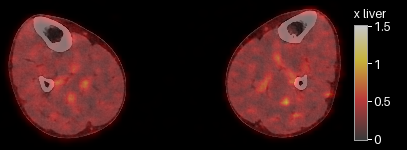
PET/CT with FDG, axial view; PET fused with CT.
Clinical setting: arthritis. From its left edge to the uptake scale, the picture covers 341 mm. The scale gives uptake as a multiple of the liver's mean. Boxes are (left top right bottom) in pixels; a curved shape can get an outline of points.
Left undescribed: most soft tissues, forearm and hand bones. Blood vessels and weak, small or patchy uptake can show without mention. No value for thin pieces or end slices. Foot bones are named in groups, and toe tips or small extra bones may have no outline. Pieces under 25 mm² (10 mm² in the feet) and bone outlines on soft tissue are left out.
The slice passes through the lower legs.
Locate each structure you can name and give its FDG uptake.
[{"structure": "left fibula", "location": "(295 76 308 89)"}, {"structure": "right fibula", "location": "(38 76 53 92)"}, {"structure": "left tibia", "location": "(278 10 317 43)", "uptake": "about 0.1 x liver"}, {"structure": "right tibia", "location": "(34 16 71 52)", "uptake": "about 0.1 x liver"}]